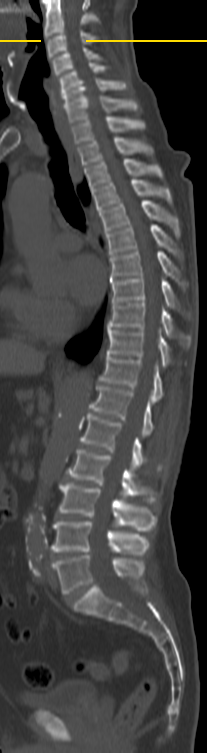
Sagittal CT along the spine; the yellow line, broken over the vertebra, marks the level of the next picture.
The line crosses the C3 vertebral body.
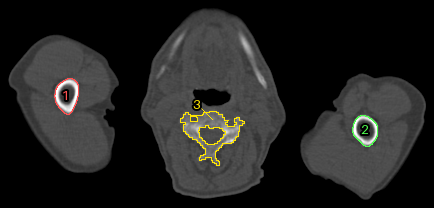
Transverse CT slice, bone window.
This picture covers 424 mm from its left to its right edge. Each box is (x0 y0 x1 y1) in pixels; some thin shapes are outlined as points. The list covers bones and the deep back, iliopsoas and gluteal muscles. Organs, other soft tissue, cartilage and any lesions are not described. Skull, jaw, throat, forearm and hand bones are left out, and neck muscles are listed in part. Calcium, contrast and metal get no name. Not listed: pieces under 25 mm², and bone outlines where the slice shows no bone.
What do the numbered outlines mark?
1: right humerus
2: left humerus
3: C3 vertebra